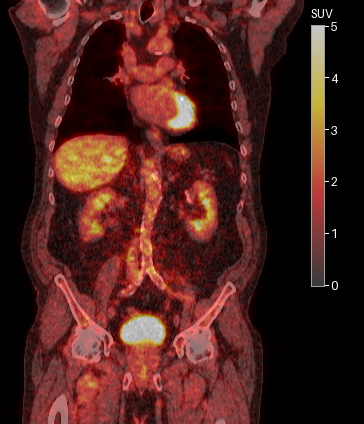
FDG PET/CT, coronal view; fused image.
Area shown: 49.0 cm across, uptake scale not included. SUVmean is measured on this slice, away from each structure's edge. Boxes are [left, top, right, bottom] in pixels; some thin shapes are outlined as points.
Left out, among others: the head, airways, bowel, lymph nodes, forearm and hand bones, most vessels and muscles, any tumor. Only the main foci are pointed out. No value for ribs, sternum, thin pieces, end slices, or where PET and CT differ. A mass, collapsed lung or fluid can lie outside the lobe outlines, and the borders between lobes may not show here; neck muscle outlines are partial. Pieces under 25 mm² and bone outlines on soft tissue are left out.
The plane lies in the middle of the trunk.
[{"structure": "left adrenal gland", "location": "[167, 169, 177, 181]"}, {"structure": "urinary bladder", "location": "[119, 317, 164, 344]", "uptake": "peak above SUV 5, the top of the scale"}, {"structure": "left kidney", "location": "[185, 180, 216, 241]", "uptake": "SUVmean 2.4"}, {"structure": "right kidney", "location": "[78, 188, 114, 241]", "uptake": "SUVmean 2.2"}, {"structure": "liver", "location": "[55, 135, 127, 190]", "uptake": "SUVmean 2.9"}, {"structure": "left lower lobe", "location": "[170, 84, 238, 149]", "uptake": "SUVmean 0.2"}, {"structure": "right lower lobe", "location": "[53, 94, 139, 149]", "uptake": "SUVmean 0.3"}, {"structure": "right middle lobe", "location": "[72, 68, 122, 98]", "uptake": "SUVmean 0.4"}, {"structure": "left upper lobe", "location": "[173, 23, 226, 98]", "uptake": "SUVmean 0.4"}, {"structure": "right upper lobe", "location": "[77, 21, 125, 70]", "uptake": "SUVmean 0.4"}, {"structure": "pancreas", "location": "[204, 174, 207, 179] and [211, 176, 213, 179]"}, {"structure": "stomach", "location": "[168, 146, 190, 160]", "uptake": "SUVmean 2.0"}, {"structure": "left thyroid lobe", "location": "[150, 6, 163, 22]", "uptake": "SUVmean 1.4"}, {"structure": "right thyroid lobe", "location": "[136, 0, 140, 16]"}, {"structure": "myocardium", "location": "[168, 99, 194, 132]", "uptake": "above SUV 5, the top of the scale"}, {"structure": "left atrium", "location": "[130, 84, 178, 127]", "uptake": "SUVmean 1.9"}, {"structure": "left ventricle", "location": "[171, 105, 182, 125]"}, {"structure": "aorta", "location": "[140, 158, 160, 269] and [148, 38, 171, 53]", "uptake": "SUVmean 2.2"}, {"structure": "left common iliac artery", "location": "[147, 268, 165, 290]", "uptake": "SUVmean 2.0"}, {"structure": "left iliac artery", "location": "[173, 291, 181, 297]"}, {"structure": "right iliac artery", "location": "outline 140,270 146,270 146,273 144,277 141,278 132,294 117,295 119,291 125,289 131,281 137,279 and [109, 306, 111, 310]", "uptake": "SUVmean 1.9"}, {"structure": "left iliac vein", "location": "[173, 315, 178, 325]"}, {"structure": "right common iliac vein", "location": "[126, 272, 135, 280]"}, {"structure": "right iliac vein", "location": "[108, 308, 114, 318]"}, {"structure": "inferior vena cava", "location": "[126, 238, 137, 271]", "uptake": "SUVmean 2.4"}, {"structure": "portal and splenic vein", "location": "[200, 169, 208, 173]"}, {"structure": "pulmonary artery", "location": "[133, 58, 172, 80]", "uptake": "SUVmean 1.8"}, {"structure": "left gluteus medius", "location": "[232, 313, 241, 329]", "uptake": "SUVmean 1.1"}, {"structure": "right gluteus medius", "location": "[39, 296, 57, 333]", "uptake": "SUVmean 1.1"}, {"structure": "left gluteus minimus", "location": "[217, 300, 233, 337]", "uptake": "SUVmean 1.0"}, {"structure": "right gluteus minimus", "location": "[56, 287, 69, 331]", "uptake": "SUVmean 1.0"}, {"structure": "left iliopsoas", "location": "[180, 281, 221, 327] and [206, 349, 219, 380]", "uptake": "SUVmean 1.2"}, {"structure": "right iliopsoas", "location": "outline 112,257 117,257 118,259 115,279 106,300 104,322 101,325 95,324 90,315 79,305 69,285 72,283 84,295 92,296 102,266 and [67, 364, 78, 378]", "uptake": "SUVmean 1.2"}, {"structure": "left ilium and acetabulum", "location": "outline 226,281 231,281 235,290 225,298 217,314 209,323 210,335 208,337 194,337 186,348 185,346 182,347 182,355 178,357 173,350 175,336 193,325 219,299", "uptake": "SUVmean 1.6"}, {"structure": "left inferior pubic (ischiopubic) ramus", "location": "[153, 371, 160, 391]", "uptake": "SUVmean 1.4"}, {"structure": "right ilium and acetabulum", "location": "outline 56,274 64,276 71,294 92,322 101,326 110,334 111,350 107,355 104,354 103,345 98,344 96,340 89,337 78,337 75,331 78,323 69,307 67,296 54,280", "uptake": "SUVmean 1.4"}, {"structure": "right inferior pubic (ischiopubic) ramus", "location": "[123, 371, 130, 389]"}, {"structure": "left clavicle", "location": "[189, 0, 199, 5]"}, {"structure": "left femur", "location": "[186, 338, 213, 363] and [214, 418, 224, 423]", "uptake": "SUVmean 0.8"}, {"structure": "right femur", "location": "[71, 334, 99, 363] and [48, 394, 67, 423]", "uptake": "SUVmean 0.9"}, {"structure": "left humerus", "location": "[249, 0, 266, 16]", "uptake": "SUVmean 0.8"}, {"structure": "right humerus", "location": "[38, 0, 69, 20]", "uptake": "SUVmean 0.5"}, {"structure": "right scapula", "location": "[52, 11, 68, 25] and [76, 0, 83, 3]"}, {"structure": "right ribs", "location": "[110, 13, 120, 18] and [93, 23, 100, 27] and [81, 36, 88, 44] and [73, 56, 78, 65] and [67, 77, 72, 85] and [65, 96, 69, 104] and [55, 116, 61, 127] and [49, 141, 53, 149] and [49, 167, 52, 175] and [49, 193, 53, 203]"}, {"structure": "left ribs", "location": "[185, 17, 195, 22] and [206, 28, 211, 35] and [218, 43, 224, 52] and [224, 62, 229, 70] and [229, 81, 234, 89] and [231, 101, 235, 110] and [236, 122, 241, 132] and [241, 144, 245, 155] and [241, 173, 245, 181] and [238, 201, 241, 211]"}]
On PET there is increased uptake at [195, 221, 199, 228] and [203, 201, 207, 205], in or next to the left kidney (brightest of these: peak above SUV 5, the top of the scale).